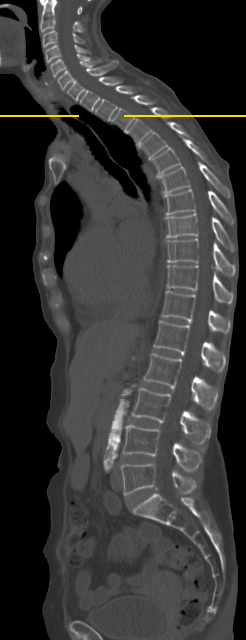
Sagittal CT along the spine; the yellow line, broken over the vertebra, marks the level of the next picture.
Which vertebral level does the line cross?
The slice is at T3.
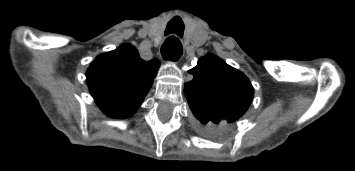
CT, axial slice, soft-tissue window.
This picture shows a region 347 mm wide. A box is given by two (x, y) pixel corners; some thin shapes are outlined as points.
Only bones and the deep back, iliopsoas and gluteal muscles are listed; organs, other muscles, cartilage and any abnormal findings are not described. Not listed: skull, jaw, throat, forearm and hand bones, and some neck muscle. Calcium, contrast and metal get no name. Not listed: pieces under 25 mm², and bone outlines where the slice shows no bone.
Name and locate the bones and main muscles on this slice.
Part of T2: (158, 63)-(180, 79). T3: (154, 81)-(182, 102). The part of T4 is at outline (155, 103) (156, 117) (161, 124) (171, 122) (177, 106) (179, 114) (179, 126) (165, 135) (160, 143) (159, 156) (154, 132) (146, 120) (146, 115). Left rib 1 at (226, 60)-(239, 68). Left rib 2: (252, 81)-(259, 88). The left rib 3 is at (254, 97)-(259, 108). Left rib 4 at (238, 120)-(251, 131) and (182, 102)-(186, 114). Left rib 5 at (191, 138)-(221, 148). The right rib 1 is at (103, 44)-(114, 49). Right rib 2 at (81, 57)-(91, 63). The right rib 3 is at (78, 74)-(85, 82). The right rib 4 is at (80, 94)-(91, 103) and (143, 97)-(153, 106). Right rib 5 at (108, 121)-(127, 129). Left clavicle: (262, 59)-(316, 82). The right clavicle is at (24, 31)-(71, 48). Left scapula at outline (324, 63) (335, 68) (340, 85) (318, 113) (295, 125) (316, 98) (319, 89) (316, 73) and (234, 132)-(243, 148). Right scapula at (80, 102)-(85, 127). Left paraspinal muscles: (165, 132)-(182, 151). The right paraspinal muscles are at (132, 123)-(153, 149).